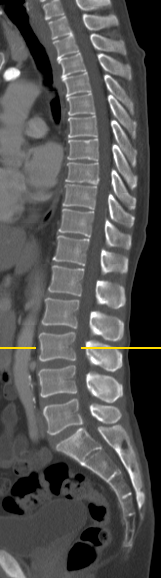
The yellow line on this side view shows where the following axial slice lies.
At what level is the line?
The line runs through the body of L3.
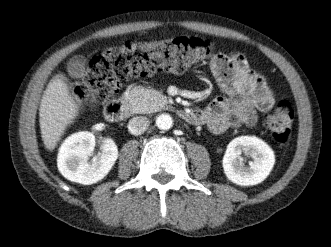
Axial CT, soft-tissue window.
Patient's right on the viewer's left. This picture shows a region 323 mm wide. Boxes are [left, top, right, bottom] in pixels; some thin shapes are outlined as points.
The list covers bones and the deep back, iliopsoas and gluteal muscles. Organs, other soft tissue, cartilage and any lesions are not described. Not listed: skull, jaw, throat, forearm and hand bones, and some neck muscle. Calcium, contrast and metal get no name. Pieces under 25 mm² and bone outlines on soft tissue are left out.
[{"structure": "L3 vertebra", "location": "outline 161,138 173,140 180,147 188,177 209,190 207,194 202,189 185,185 167,189 163,200 165,216 161,214 160,192 154,186 147,189 143,183 117,193 118,187 140,174 141,153 146,144"}, {"structure": "left deep back muscles", "location": "[169, 192, 228, 228]"}, {"structure": "right deep back muscles", "location": "[97, 192, 159, 228]"}, {"structure": "left psoas", "location": "[186, 143, 208, 177]"}, {"structure": "right psoas", "location": "[118, 141, 137, 176]"}]